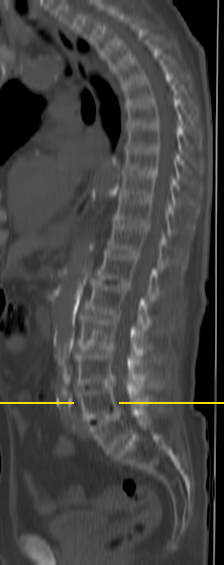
Sagittal CT along the spine; the yellow line, broken over the vertebra, marks the level of the next picture.
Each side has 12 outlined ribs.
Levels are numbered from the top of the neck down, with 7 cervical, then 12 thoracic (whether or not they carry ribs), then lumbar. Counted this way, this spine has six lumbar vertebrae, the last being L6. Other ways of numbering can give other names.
The line runs through the body of L5.
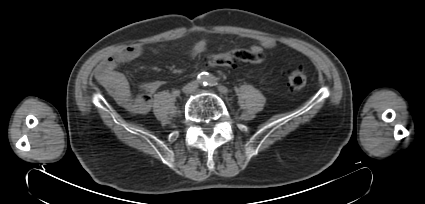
Axial CT, soft-tissue window.
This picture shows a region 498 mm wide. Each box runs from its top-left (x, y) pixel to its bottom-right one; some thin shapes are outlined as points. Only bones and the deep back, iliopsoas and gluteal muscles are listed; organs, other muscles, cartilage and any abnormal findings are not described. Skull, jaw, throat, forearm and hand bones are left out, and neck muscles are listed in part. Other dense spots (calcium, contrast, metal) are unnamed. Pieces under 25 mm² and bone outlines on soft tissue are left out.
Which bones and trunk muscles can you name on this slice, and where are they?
The L5 vertebra is at (185, 93) to (227, 122) and outline (198, 129) (207, 138) (213, 135) (215, 129) (227, 137) (226, 141) (213, 149) (212, 167) (207, 164) (208, 152) (190, 143). Part of L6: (220, 123) to (230, 133) and (186, 127) to (194, 141) and (170, 132) to (176, 138) and (239, 125) to (245, 129). Left iliac bone: outline (324, 87) (328, 90) (326, 97) (275, 128) (263, 140) (256, 153) (248, 158) (246, 144) (259, 130) (301, 109). Right iliac bone at outline (95, 94) (100, 95) (123, 122) (161, 141) (172, 152) (172, 166) (164, 163) (143, 137) (116, 123) (105, 110) (96, 105) (93, 102). The left paraspinal muscles are at (217, 141) to (244, 175). The right paraspinal muscles are at (174, 143) to (205, 178). Left gluteus medius at outline (314, 108) (317, 108) (317, 113) (309, 122) (273, 145) (262, 147) (264, 141) (277, 129). Right gluteus medius: outline (101, 111) (126, 132) (144, 139) (155, 155) (150, 156) (119, 138) (102, 121). Left psoas muscle at (236, 86) to (263, 117). The right psoas muscle is at (152, 91) to (177, 122).